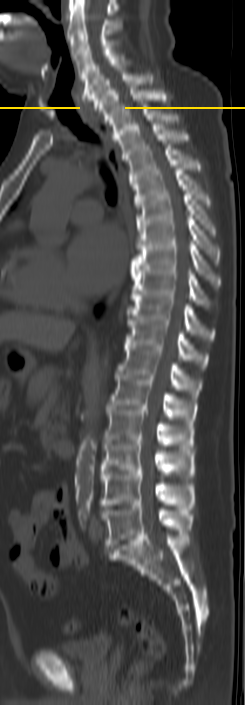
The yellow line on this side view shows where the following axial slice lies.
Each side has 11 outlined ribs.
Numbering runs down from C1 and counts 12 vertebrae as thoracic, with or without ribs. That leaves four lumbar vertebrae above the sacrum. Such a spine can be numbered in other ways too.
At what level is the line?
The line runs through the body of C7.
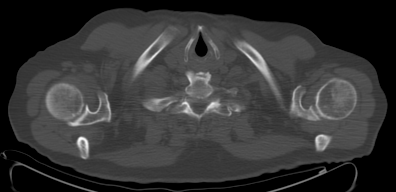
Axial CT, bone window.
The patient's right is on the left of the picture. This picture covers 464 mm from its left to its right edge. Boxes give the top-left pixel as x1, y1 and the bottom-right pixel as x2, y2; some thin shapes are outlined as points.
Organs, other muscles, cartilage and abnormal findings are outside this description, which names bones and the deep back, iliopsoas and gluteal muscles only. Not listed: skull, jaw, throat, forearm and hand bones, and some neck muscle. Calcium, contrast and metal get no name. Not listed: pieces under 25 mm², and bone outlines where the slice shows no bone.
| Structure | Location |
|---|---|
| C7 vertebra | x1=185 y1=72 x2=216 y2=98 |
| part of T1 | x1=166 y1=99 x2=230 y2=119 |
| left 1st rib | x1=226 y1=100 x2=244 y2=111 |
| right 1st rib | x1=142 y1=95 x2=176 y2=111 |
| left clavicle | outline 237,40 246,42 258,52 272,78 276,92 264,74 236,46 |
| right clavicle | outline 170,28 174,29 170,41 134,76 140,56 |
| left humerus | x1=314 y1=78 x2=356 y2=119 |
| right humerus | x1=46 y1=82 x2=84 y2=121 |
| left scapula | x1=289 y1=87 x2=321 y2=121 and x1=315 y1=134 x2=331 y2=150 |
| right scapula | x1=66 y1=93 x2=111 y2=126 and x1=76 y1=135 x2=89 y2=158 |
| left deep back muscles | x1=204 y1=114 x2=229 y2=139 |
| right deep back muscles | x1=166 y1=115 x2=193 y2=141 |